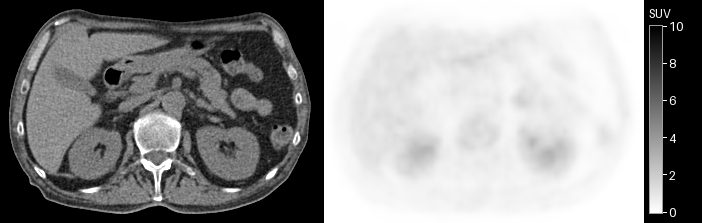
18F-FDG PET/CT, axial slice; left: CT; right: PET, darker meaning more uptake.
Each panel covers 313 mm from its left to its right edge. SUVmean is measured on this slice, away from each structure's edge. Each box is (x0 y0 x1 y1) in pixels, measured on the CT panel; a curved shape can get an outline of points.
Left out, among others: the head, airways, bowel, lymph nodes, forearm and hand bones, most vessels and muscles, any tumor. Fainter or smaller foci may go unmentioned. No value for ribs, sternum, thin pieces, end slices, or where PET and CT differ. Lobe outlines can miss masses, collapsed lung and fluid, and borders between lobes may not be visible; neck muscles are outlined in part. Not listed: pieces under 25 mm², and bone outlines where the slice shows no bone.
Abdomen.
| Structure | Location | Uptake |
|---|---|---|
| left adrenal gland | (196 99 212 110) | - |
| gallbladder | (54 68 95 95) | SUVmean about 1.1 |
| left kidney | (196 127 259 179) | SUVmean about 1.6 |
| right kidney | (68 128 121 178) | SUVmean about 1.7 |
| liver | outline 71,25 84,28 88,37 94,33 152,34 165,42 119,58 103,59 89,79 80,78 65,67 53,70 53,76 62,85 84,91 90,101 98,105 99,115 70,142 58,169 51,173 40,166 29,147 26,105 43,57 57,34 | SUVmean about 1.1 |
| pancreas | outline 171,56 195,57 209,62 219,74 219,86 227,94 225,102 233,115 213,107 200,89 199,74 184,67 160,72 152,86 142,92 131,89 134,77 149,76 160,60 | SUVmean about 0.8 |
| stomach | outline 191,37 209,40 209,49 195,56 165,56 145,72 128,73 116,67 120,59 130,54 150,56 179,50 | SUVmean about 1.2 |
| aorta | (162 91 185 112) | SUVmean about 0.8 |
| inferior vena cava | (119 96 144 110) | - |
| portal and splenic vein | (177 68 193 78) | - |
| left deep back muscles | (165 173 221 203) | SUVmean about 0.5 |
| right deep back muscles | (100 173 152 201) | SUVmean about 0.5 |
| left psoas | (185 136 189 150) | - |
| right psoas | (126 143 132 153) | - |
| vertebra | (134 116 179 153) and outline 142,159 153,163 156,167 160,163 170,160 169,169 163,170 159,179 159,193 161,194 159,199 154,198 156,182 153,173 143,166 140,161 and (186 168 193 173) | SUVmean about 1.2 |
| right ribs | (22 80 28 90) and (17 122 22 133) and (34 167 44 176) and (80 188 98 192) | - |
| left ribs | (290 68 296 78) and (296 93 301 102) and (293 133 299 144) and (267 168 276 178) and (226 188 239 192) | - |